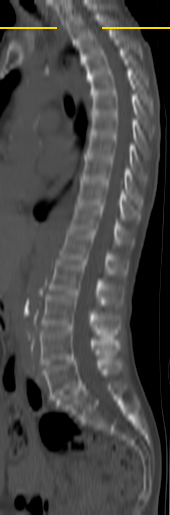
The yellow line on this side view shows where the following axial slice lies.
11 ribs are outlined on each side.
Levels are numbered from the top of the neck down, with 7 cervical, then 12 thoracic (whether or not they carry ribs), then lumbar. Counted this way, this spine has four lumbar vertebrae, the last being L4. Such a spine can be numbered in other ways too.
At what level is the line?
The line crosses the T2 vertebral body.
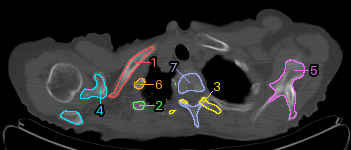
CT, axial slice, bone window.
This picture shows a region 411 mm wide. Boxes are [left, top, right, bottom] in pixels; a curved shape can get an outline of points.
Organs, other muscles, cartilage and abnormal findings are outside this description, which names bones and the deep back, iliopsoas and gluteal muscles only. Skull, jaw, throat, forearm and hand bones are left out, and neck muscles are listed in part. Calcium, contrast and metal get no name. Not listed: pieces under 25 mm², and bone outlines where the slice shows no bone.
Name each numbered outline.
1: right clavicle
2: right 2nd rib
3: T3 vertebra
4: right scapula
5: left scapula
6: right 1st rib
7: T2 vertebra
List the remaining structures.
Left 1st rib: [233, 55, 247, 71]
Left 2nd rib: [251, 83, 258, 94]
Left 3rd rib: outline 208,93 232,105 251,104 251,107 243,111 223,109 207,97
Left clavicle: [203, 35, 230, 52]
Left humerus: [291, 55, 302, 62]
Right humerus: [46, 63, 82, 102]
Left deep back muscles: [200, 110, 220, 125]
Right deep back muscles: [165, 107, 190, 125]